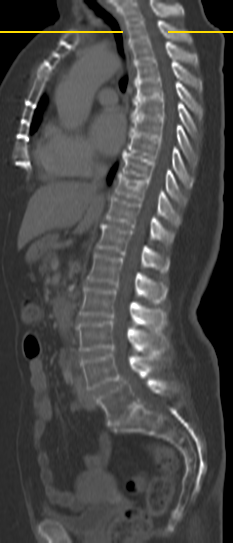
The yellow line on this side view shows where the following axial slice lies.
The line crosses the T2 vertebral body.
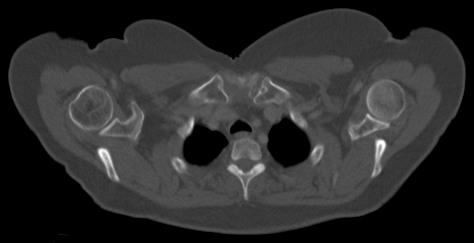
CT, axial slice, bone window.
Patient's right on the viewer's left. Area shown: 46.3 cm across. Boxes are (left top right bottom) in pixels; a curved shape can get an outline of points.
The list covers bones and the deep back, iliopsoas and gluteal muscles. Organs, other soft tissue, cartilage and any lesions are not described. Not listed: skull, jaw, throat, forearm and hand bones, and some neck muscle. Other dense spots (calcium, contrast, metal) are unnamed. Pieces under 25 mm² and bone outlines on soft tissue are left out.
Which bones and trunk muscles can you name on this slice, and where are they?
The T2 vertebra is at (231 137 261 160) and outline 257,164 263,165 264,169 247,182 247,198 245,198 242,182 227,167 235,165 246,173. The left rib 1 is at (290 111 307 129). Left rib 2 at (310 144 323 164). The right rib 1 is at (177 117 193 138). Right rib 2: (171 157 186 172). Sternum: (224 75 259 89). Left clavicle at (252 78 292 103). Right clavicle: (187 75 228 103). The left humerus is at (366 79 405 121). The right humerus is at (69 84 112 131). Left scapula at (348 112 390 139) and (372 139 387 176). The right scapula is at (98 107 141 139) and (96 147 118 180). Left paraspinal muscles: (251 174 279 197). Right paraspinal muscles: (210 173 241 197).